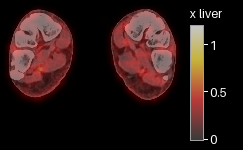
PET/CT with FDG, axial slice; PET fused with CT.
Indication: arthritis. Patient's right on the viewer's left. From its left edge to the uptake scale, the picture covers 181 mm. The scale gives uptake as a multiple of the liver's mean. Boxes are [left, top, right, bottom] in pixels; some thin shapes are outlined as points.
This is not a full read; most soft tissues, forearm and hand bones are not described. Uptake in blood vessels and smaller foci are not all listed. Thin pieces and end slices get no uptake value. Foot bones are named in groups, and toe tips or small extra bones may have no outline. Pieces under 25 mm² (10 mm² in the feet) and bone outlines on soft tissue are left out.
The slice passes through the ankles or feet.
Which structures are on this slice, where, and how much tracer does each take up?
Left tarsal and metatarsal bones, [125, 10, 171, 79], about 0.1 x liver. The right metatarsals are at [10, 64, 25, 79]. The right tarsal bones are at [13, 12, 60, 69], about 0.1 x liver.